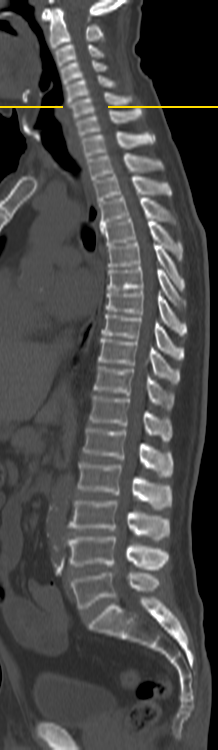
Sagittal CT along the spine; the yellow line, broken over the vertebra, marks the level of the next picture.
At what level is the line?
The slice is at C6.
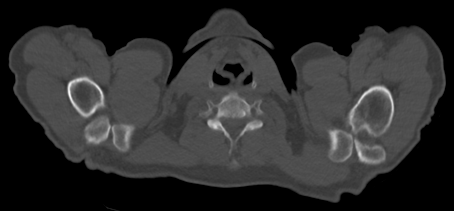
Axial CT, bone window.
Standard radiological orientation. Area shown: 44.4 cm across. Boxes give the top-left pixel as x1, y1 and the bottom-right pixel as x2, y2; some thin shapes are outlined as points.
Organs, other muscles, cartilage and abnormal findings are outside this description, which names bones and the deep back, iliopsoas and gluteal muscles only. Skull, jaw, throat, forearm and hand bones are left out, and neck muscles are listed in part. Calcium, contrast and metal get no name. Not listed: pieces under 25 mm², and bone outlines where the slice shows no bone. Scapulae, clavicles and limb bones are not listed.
The C6 vertebra is at x1=200 y1=93 x2=263 y2=118 and outline 209,119 219,121 232,139 235,139 249,122 255,124 260,121 262,126 244,131 229,152 230,139 220,129 210,128 207,124. The left paraspinal muscles (part) are at x1=241 y1=132 x2=268 y2=160. The right paraspinal muscles (part) are at x1=196 y1=133 x2=225 y2=158.